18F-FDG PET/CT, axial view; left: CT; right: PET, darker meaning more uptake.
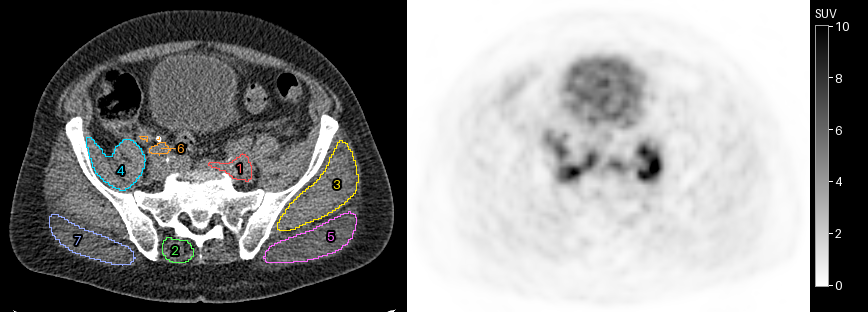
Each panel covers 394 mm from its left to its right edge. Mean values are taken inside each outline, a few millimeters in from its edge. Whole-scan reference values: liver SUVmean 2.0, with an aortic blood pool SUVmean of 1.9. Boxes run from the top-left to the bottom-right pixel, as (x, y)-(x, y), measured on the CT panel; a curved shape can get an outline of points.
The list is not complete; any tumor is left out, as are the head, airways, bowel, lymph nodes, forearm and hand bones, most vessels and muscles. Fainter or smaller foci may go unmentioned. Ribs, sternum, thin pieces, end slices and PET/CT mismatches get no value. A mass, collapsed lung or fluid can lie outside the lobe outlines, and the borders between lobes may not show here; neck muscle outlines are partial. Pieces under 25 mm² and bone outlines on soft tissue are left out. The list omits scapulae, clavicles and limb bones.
Pelvic level.
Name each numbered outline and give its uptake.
1: left iliac vein, overlapped by the focus
2: right deep back muscles, SUVmean 0.8
3: left gluteus medius, SUVmean 1.1
4: right iliopsoas, SUVmean 1.0
5: left gluteus maximus, SUVmean 0.9
6: right iliac artery
7: right gluteus maximus, SUVmean 0.8
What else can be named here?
Left iliac artery: (240, 137)-(251, 147)
Right iliac vein: (149, 154)-(168, 179)
Left deep back muscles: (206, 239)-(235, 262); SUVmean 0.5
Right gluteus medius: (43, 153)-(124, 233); SUVmean 0.8
Right gluteus minimus: (66, 143)-(74, 162)
Left iliopsoas: (251, 120)-(319, 188); SUVmean 0.8
Left hip bone: outline (323, 115) (335, 119) (337, 129) (322, 164) (283, 205) (259, 250) (248, 260) (243, 258) (240, 239) (249, 219) (260, 209) (267, 193) (286, 190) (306, 172) (318, 146); SUVmean 1.0
Right hip bone: outline (74, 116) (80, 118) (80, 131) (91, 169) (106, 187) (133, 196) (139, 212) (151, 222) (157, 239) (156, 260) (150, 260) (138, 250) (117, 208) (84, 175) (66, 132) (66, 124); SUVmean 1.1
Sacrum: (134, 179)-(263, 246); SUVmean 1.4
A focus of increased uptake lies at the edge of the left iliac vein, at (225, 141)-(255, 182); peak above SUV 10, the top of the scale. A focus of increased uptake lies at the edge of the left iliac vein, at (199, 159)-(221, 173); peak SUV 6.7 in this picture.
Further areas of uptake in the abdomen or pelvis: (157, 59)-(233, 127) and (138, 132)-(192, 182); brightest of these: peak above SUV 10, the top of the scale.